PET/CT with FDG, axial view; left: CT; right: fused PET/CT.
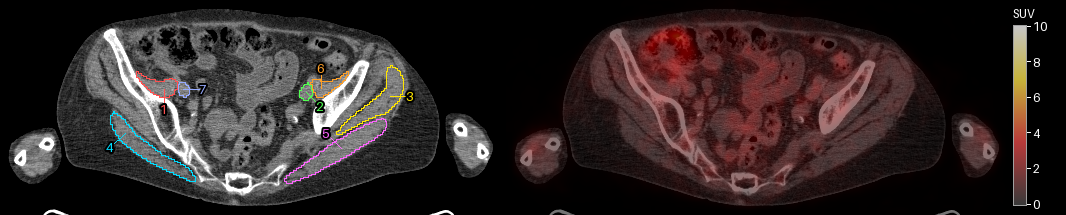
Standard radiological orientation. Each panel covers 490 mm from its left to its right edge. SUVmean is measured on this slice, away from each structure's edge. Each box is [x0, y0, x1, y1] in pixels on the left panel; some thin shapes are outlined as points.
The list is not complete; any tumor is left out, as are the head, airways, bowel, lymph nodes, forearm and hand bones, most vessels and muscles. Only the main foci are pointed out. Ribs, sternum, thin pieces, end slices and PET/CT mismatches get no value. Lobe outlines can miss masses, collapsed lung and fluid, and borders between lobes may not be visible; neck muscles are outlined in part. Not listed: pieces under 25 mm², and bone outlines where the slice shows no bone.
Pelvic level.
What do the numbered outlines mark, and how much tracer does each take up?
1: right iliopsoas, SUVmean 1.5
2: left external iliac vein
3: left gluteus medius, SUVmean 0.8
4: right gluteus maximus, SUVmean 0.6
5: left gluteus maximus, SUVmean 0.6
6: left iliopsoas, SUVmean 1.2
7: right external iliac vein
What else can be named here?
Left external iliac artery: [307, 75, 315, 83]
Right external iliac artery: [173, 76, 180, 83]
Right gluteus medius: outline 90,58 97,61 101,77 109,89 148,122 154,137 142,134 120,110 92,94 86,78 86,64; SUVmean 0.8
Left gluteus minimus: outline 376,62 385,64 386,69 374,94 351,115 338,120 344,108 360,94 369,70; SUVmean 0.8
Right gluteus minimus: outline 102,48 108,48 118,77 145,108 145,112 136,109 112,86 102,63; SUVmean 1.0
Left ilium: outline 364,59 369,64 359,92 325,132 313,134 312,116 316,105 339,87 353,67; SUVmean 1.4
Right ilium: outline 110,28 114,28 138,81 153,95 171,102 177,110 183,137 188,139 185,157 179,157 161,143 149,111 122,81 115,53 102,37; SUVmean 1.3
Sacrum: [223, 162, 288, 194] and [189, 144, 215, 180]; SUVmean 1.1